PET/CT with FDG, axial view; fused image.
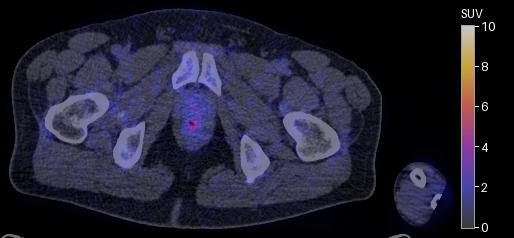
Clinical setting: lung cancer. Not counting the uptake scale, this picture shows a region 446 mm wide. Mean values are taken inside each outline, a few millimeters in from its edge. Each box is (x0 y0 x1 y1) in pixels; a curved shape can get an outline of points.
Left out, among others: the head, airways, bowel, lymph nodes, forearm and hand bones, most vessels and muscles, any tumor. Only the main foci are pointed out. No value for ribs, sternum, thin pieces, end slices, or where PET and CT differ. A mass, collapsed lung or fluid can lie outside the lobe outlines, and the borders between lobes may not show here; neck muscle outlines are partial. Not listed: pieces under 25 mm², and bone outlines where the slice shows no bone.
Pelvic level.
The right femoral artery is at (112 45 120 53). The left gluteus maximus is at (200 159 346 206), SUVmean 0.5. The right gluteus maximus is at (38 142 168 198), SUVmean 0.5. Left iliopsoas (286 77 316 107): SUVmean 0.7. The right iliopsoas is at (76 54 109 84), SUVmean 0.5. Left ischium, (241 134 268 181), SUVmean 0.9. Left pubic bone (200 51 220 95): SUVmean 1.4. The right ischium is at (113 122 143 167), SUVmean 1.1. Right hip bone (172 51 199 89): SUVmean 1.7. Left femur (283 111 339 160): SUVmean 0.6. The right femur is at (45 92 109 143), SUVmean 0.6.